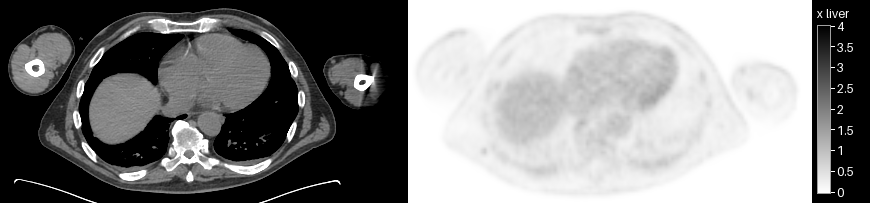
FDG PET/CT, axial slice; left: CT; right: PET, darker meaning more uptake.
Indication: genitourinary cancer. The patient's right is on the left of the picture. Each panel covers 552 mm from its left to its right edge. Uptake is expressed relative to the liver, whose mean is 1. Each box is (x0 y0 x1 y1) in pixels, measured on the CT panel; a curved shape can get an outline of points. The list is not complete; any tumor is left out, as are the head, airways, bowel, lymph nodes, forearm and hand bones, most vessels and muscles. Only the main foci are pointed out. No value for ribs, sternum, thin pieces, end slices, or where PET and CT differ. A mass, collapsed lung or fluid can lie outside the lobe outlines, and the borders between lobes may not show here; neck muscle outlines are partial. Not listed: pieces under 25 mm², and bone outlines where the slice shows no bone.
Lower chest and upper abdomen.
Anatomy and uptake:
- Liver: (90 75 158 141); here 1.0 times the whole liver's mean
- Left lower lobe: (214 96 296 163); mean uptake 0.3 times the liver's
- Right lower lobe: outline 91,80 100,81 88,103 88,123 92,135 104,145 122,145 131,140 156,115 170,118 185,115 183,118 174,118 169,124 166,149 158,159 139,168 125,169 116,167 97,155 83,134 79,110 84,86; mean uptake 0.4 times the liver's
- Right middle lobe: (89 33 182 85); mean uptake 0.3 times the liver's
- Left upper lobe: outline 229,29 242,30 256,35 278,51 295,85 296,103 271,95 261,95 271,79 270,60 259,46 232,34 228,31; mean uptake 0.3 times the liver's
- Myocardium: outline 251,45 261,48 269,59 269,78 262,91 251,101 236,109 227,109 220,104 236,102 258,86 263,75 261,58 248,50 234,59 226,68 214,73 206,87 204,78 211,68 234,50; mean uptake 0.9 times the liver's
- Left atrium: (203 92 217 104)
- Right atrium: (159 58 199 105); mean uptake 0.9 times the liver's
- Left ventricle: (207 51 262 103); mean uptake 0.9 times the liver's
- Right ventricle: (176 35 244 80); mean uptake 0.8 times the liver's
- Aorta: (197 113 222 136); mean uptake 0.9 times the liver's
- Inferior vena cava: (164 100 191 115); mean uptake 0.8 times the liver's
- Left deep back muscles: (193 164 224 178); mean uptake 0.3 times the liver's
- Right deep back muscles: (152 165 185 179); mean uptake 0.3 times the liver's
- Left humerus: (354 74 373 90); mean uptake 0.2 times the liver's
- Right humerus: (25 59 44 76); mean uptake 0.2 times the liver's
- Sternum: (167 20 200 31)
- Vertebrae (parts of two levels): (164 124 212 170) and (186 172 192 181); mean uptake 0.6 times the liver's
- Right ribs: (90 48 103 66) and (77 81 83 96) and (73 112 80 127) and (82 142 95 161) and (169 148 174 155) and (161 158 168 165) and (119 170 146 180)
- Left ribs: (262 32 278 47) and (289 62 297 76) and (298 91 304 106) and (287 123 295 141) and (202 144 208 153) and outline 210,157 220,163 236,165 237,167 252,167 267,160 270,160 270,162 257,172 243,173 222,164 214,164